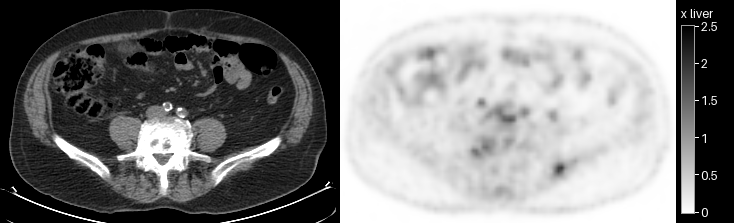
FDG PET/CT, transverse slice; CT on the left, PET in inverted gray scale on the right.
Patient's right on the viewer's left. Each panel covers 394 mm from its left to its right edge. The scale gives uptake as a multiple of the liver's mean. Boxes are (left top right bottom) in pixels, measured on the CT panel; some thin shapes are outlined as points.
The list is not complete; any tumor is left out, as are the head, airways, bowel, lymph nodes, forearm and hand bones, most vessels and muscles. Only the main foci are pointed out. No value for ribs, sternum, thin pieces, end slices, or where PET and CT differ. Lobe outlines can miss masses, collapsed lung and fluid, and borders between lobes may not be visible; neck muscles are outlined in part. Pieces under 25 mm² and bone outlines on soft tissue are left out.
Level of the iliac crests.
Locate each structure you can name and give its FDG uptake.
Anatomy and uptake:
- Left common iliac artery: (176 108 186 117)
- Right common iliac artery: (162 102 172 111)
- Right common iliac vein: (148 109 157 115)
- Left deep back muscles: (170 173 209 200); mean uptake 0.4 times the liver's
- Right deep back muscles: (110 170 158 200); mean uptake 0.5 times the liver's
- Left psoas: (196 119 223 150); mean uptake 0.4 times the liver's
- Right psoas: (111 117 140 148); mean uptake 0.5 times the liver's
- Left ilium: outline 276,138 280,141 269,154 237,164 215,183 212,174 220,164; mean uptake 0.9 times the liver's
- Right ilium: outline 56,138 96,158 108,170 108,176 101,176 83,162 70,157 55,142; mean uptake 0.5 times the liver's
- Vertebrae (parts of two levels): outline 154,125 182,132 188,140 188,149 207,156 210,160 189,160 183,169 177,161 173,161 165,172 164,191 161,190 160,169 152,162 138,167 134,159 118,159 118,156 134,152 140,137 and (171 162 181 170) and (145 163 156 170); mean uptake 0.8 times the liver's